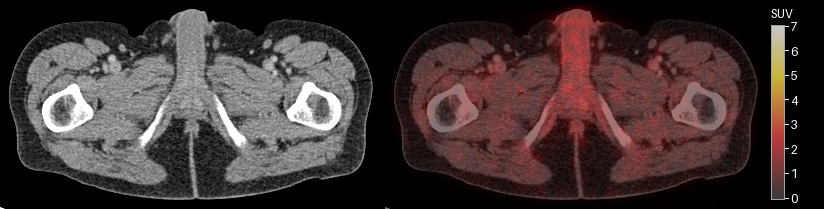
PET/CT with FDG, transverse slice; left: CT; right: fused PET/CT.
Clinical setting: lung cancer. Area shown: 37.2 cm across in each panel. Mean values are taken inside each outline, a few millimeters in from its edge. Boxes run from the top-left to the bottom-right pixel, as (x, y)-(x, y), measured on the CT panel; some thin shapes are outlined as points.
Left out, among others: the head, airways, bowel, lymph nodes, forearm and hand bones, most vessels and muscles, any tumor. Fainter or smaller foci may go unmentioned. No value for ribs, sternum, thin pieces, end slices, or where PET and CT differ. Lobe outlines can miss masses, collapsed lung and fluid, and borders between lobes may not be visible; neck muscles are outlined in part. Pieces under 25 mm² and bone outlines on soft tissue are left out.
Pelvis.
The left gluteus maximus is at (229, 138)-(340, 182), SUVmean 0.8. Right gluteus maximus (49, 141)-(161, 182): SUVmean 0.8. Left iliopsoas at (287, 80)-(302, 91). Right iliopsoas at (79, 76)-(94, 94). Left inferior pubic (ischiopubic) ramus and ischium at outline (215, 95) (232, 126) (245, 138) (243, 145) (236, 145) (222, 123) (213, 100). Right inferior pubic (ischiopubic) ramus and ischium at (139, 104)-(165, 146). The left femur is at (288, 82)-(341, 130), SUVmean 0.6. The right femur is at (42, 84)-(92, 132), SUVmean 0.7.